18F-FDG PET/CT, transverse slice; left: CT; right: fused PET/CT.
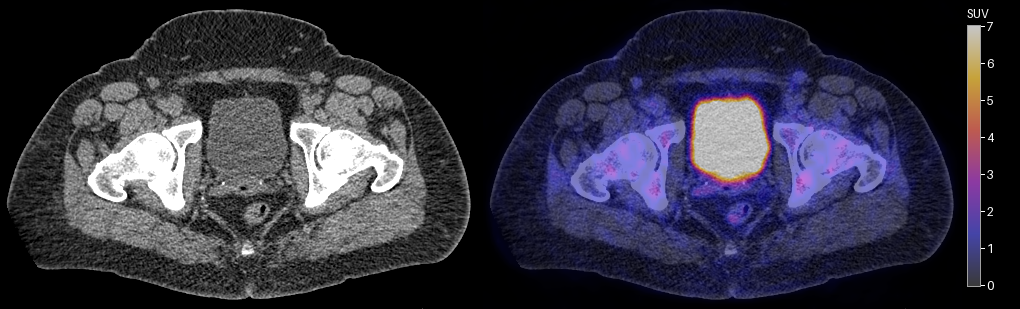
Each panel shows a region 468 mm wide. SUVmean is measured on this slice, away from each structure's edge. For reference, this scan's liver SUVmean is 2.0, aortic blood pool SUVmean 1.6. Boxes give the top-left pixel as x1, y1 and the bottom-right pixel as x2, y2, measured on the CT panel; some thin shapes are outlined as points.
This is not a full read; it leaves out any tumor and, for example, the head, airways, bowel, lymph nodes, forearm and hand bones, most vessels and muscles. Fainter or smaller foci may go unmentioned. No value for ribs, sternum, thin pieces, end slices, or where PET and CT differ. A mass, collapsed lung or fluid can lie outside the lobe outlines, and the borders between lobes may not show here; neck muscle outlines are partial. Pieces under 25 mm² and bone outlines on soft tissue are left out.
Pelvic level.
Bladder, x1=207 y1=97 x2=285 y2=175, peak above the display maximum of SUV 7. Left femoral artery: x1=312 y1=94 x2=322 y2=103. The right femoral artery is at x1=156 y1=98 x2=166 y2=108. Left femoral vein: x1=301 y1=97 x2=314 y2=113. Right femoral vein x1=166 y1=99 x2=182 y2=115: mean SUV 1.3, below the liver. Left gluteus maximus x1=273 y1=180 x2=422 y2=260: mean SUV 0.6. The right gluteus maximus is at x1=69 y1=195 x2=219 y2=263, mean SUV 0.6. Left iliopsoas muscle x1=323 y1=92 x2=369 y2=133: mean SUV 0.7. Right iliopsoas muscle x1=123 y1=100 x2=155 y2=129: mean SUV 0.8. Left acetabulum, superior pubic ramus and ischium, x1=290 y1=123 x2=346 y2=206, mean SUV 1.7. Right acetabulum, superior pubic ramus and ischium x1=149 y1=120 x2=202 y2=210: mean SUV 1.6. The coccyx or lowest sacrum is at x1=243 y1=246 x2=252 y2=254. The left femur is at x1=317 y1=129 x2=403 y2=191, mean SUV 1.4. The right femur is at x1=88 y1=132 x2=174 y2=201, mean SUV 1.4.